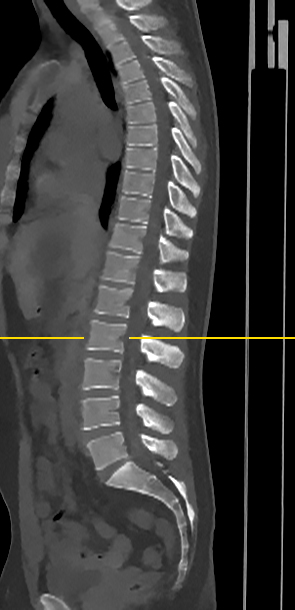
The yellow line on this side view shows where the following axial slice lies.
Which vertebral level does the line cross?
The line runs through the body of L2.
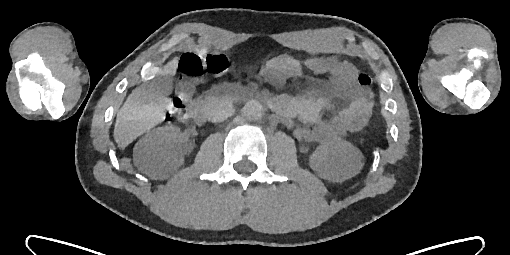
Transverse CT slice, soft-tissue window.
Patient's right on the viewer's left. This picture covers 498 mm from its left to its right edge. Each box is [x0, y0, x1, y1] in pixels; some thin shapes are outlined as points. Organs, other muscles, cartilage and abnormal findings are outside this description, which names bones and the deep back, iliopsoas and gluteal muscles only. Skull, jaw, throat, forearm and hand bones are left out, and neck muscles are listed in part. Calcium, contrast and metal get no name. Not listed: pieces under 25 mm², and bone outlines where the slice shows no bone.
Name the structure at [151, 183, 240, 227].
Right deep back muscles.
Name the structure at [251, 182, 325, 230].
Left deep back muscles.
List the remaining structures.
Right humerus: [15, 53, 65, 117]
Left 8th rib: [381, 79, 393, 90]
Left 10th rib: [391, 126, 397, 141]
Right psoas: [198, 136, 220, 169]
Left psoas: [269, 133, 294, 169]
Right 8th rib: [141, 66, 146, 76]
L2 vertebra: outline 241,125 261,130 266,141 264,164 273,175 284,180 253,178 244,192 241,182 234,178 218,181 201,178 217,172 224,164 227,135
Left humerus: [442, 67, 476, 97]
Right 9th rib: [115, 79, 125, 92]
Left 11th rib: [372, 151, 379, 170]
Right 12th rib: [137, 174, 146, 181]
Right 10th rib: [104, 108, 111, 121]
Left 9th rib: [386, 100, 396, 113]
Right 11th rib: [109, 151, 119, 169]